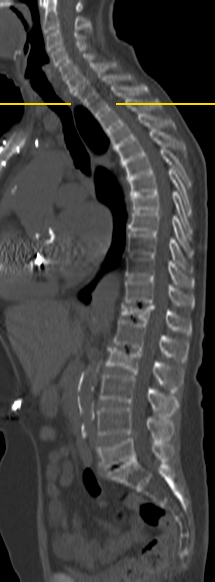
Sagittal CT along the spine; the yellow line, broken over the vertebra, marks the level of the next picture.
The line crosses the T1 vertebral body.
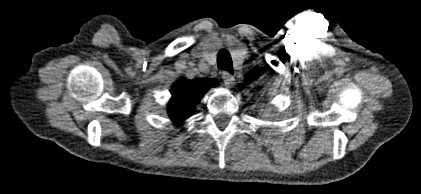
CT, axial slice, soft-tissue window.
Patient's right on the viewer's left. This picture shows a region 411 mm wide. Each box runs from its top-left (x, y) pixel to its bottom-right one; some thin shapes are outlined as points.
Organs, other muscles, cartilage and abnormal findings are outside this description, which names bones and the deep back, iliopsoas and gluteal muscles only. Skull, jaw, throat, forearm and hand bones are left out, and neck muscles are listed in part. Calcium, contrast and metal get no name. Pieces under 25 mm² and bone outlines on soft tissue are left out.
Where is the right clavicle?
At (164, 36) to (193, 56).
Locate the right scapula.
At (82, 92) to (130, 113) and (87, 119) to (100, 145).
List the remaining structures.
Left clavicle: (265, 54) to (284, 73)
Left humerus: (335, 84) to (362, 111)
Right paraspinal muscles: (188, 133) to (216, 159)
T1: (208, 91) to (237, 113)
Left scapula: outline (334, 103) (344, 110) (356, 112) (353, 120) (339, 126) (347, 141) (343, 154) (336, 158) (331, 129) (309, 123) (306, 117) (309, 110) (324, 112)
Left ribs: (272, 96) to (290, 109) and (243, 117) to (297, 130)
Left paraspinal muscles: (228, 134) to (257, 162)
Right humerus: (68, 64) to (104, 103)
Right ribs: (155, 90) to (170, 104) and (148, 114) to (170, 127)
Part of T2: outline (209, 115) (221, 132) (228, 128) (233, 116) (253, 130) (231, 134) (223, 148) (221, 167) (220, 150) (212, 133) (189, 131)